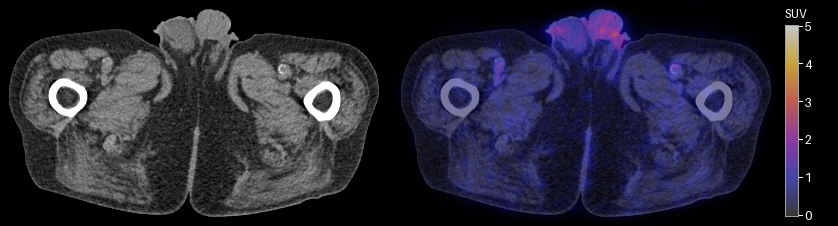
18F-FDG PET/CT, transverse slice; left: CT; right: fused PET/CT.
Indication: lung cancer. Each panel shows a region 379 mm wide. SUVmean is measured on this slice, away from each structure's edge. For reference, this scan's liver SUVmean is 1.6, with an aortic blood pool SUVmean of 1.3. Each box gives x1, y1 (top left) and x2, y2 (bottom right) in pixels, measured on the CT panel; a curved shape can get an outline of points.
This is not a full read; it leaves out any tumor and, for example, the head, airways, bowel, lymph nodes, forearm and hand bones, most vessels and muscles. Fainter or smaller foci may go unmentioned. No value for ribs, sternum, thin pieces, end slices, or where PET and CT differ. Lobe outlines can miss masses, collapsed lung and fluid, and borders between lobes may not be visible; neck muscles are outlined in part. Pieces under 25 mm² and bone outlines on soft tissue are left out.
Upper thighs.
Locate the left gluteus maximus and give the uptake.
At x1=237 y1=147 x2=322 y2=200; SUVmean 0.5.
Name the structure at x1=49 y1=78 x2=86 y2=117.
Right femur, SUVmean 0.5.
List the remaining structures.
Right gluteus maximus: x1=60 y1=138 x2=147 y2=199; SUVmean 0.5
Left femur: x1=304 y1=81 x2=340 y2=120; SUVmean 0.5